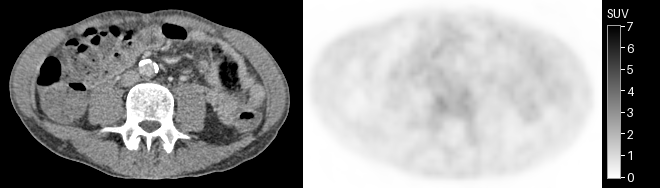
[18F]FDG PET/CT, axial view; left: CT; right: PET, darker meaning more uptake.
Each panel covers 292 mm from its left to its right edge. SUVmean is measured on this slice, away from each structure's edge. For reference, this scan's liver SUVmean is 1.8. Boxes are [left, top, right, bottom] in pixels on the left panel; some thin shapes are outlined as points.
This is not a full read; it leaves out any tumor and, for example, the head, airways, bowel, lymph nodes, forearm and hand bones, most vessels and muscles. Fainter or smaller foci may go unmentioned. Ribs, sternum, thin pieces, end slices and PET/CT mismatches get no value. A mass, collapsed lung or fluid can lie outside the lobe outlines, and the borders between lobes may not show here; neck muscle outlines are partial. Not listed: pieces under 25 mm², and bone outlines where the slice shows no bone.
The slice passes through the abdomen.
On this slice:
Aorta: [139, 59, 158, 75]; SUVmean about 1.2, below the liver
Inferior vena cava: [122, 70, 139, 86]
Left deep back muscles: [154, 144, 213, 175]; SUVmean about 0.8
Right deep back muscles: [80, 138, 144, 175]; SUVmean about 0.7
Left psoas: [175, 84, 204, 131]; SUVmean about 0.9
Right psoas: [89, 86, 122, 123]; SUVmean about 0.9
Vertebrae (parts of two levels): [103, 84, 188, 151] and [134, 138, 139, 148]; SUVmean about 1.9